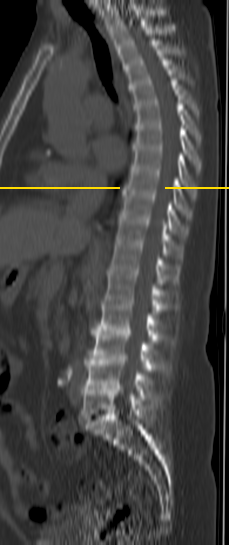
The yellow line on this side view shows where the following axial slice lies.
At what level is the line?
The line runs through the body of T9.
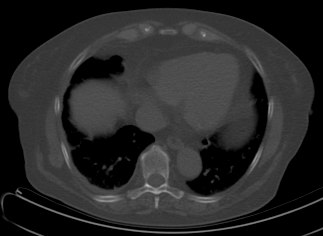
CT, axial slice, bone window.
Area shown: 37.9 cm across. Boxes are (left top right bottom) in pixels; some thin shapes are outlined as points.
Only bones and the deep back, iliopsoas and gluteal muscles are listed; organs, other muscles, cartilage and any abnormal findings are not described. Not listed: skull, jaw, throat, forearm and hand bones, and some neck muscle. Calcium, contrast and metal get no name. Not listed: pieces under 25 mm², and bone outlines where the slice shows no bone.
Structures:
- Part of T8: (155 197 158 206)
- T9 vertebra: outline 153,147 166,155 167,184 179,191 179,198 165,191 145,191 135,198 128,195 145,183 157,188 165,182 159,173 152,173 146,179 143,175 142,155
- Left 6th rib: (250 55 263 75)
- Left 7th rib: (268 100 272 120)
- Left 8th rib: (248 149 261 173)
- Left 9th rib: (188 196 217 202)
- Right 6th rib: (69 51 85 71)
- Right 7th rib: (55 98 58 114)
- Right 8th rib: (62 144 70 169)
- Right 9th rib: (95 195 123 201)
- Left deep back muscles: (160 196 197 212)
- Right deep back muscles: (118 195 152 209)